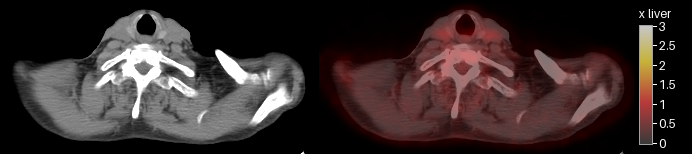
[18F]FDG PET/CT, axial view; CT on the left, PET fused with CT on the right.
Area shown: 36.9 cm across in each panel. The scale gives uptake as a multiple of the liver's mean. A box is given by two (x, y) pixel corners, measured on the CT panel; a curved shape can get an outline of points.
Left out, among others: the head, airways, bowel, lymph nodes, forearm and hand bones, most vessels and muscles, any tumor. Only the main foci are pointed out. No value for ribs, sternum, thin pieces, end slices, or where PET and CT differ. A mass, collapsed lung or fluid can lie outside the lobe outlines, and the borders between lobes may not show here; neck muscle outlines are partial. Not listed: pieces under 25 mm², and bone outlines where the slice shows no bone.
Level of the thoracic inlet.
Structures:
Left thyroid lobe: (157, 30)-(165, 38)
Right thyroid lobe: (127, 27)-(134, 37)
Left deep back muscles: (143, 86)-(167, 117); mean uptake 0.4 times the liver's
Right deep back muscles: (112, 81)-(133, 111); mean uptake 0.4 times the liver's
Left clavicle: outline (216, 51) (231, 59) (246, 76) (264, 74) (267, 83) (254, 83) (249, 80) (238, 82) (221, 63)
Left scapula: outline (281, 83) (287, 100) (270, 110) (259, 121) (253, 122) (252, 119) (258, 109) (278, 90) and (266, 70)-(279, 80); mean uptake 0.3 times the liver's
Vertebrae (parts of three levels): (135, 44)-(148, 48) and (122, 51)-(159, 94) and (112, 71)-(126, 84) and (157, 77)-(170, 88) and (133, 95)-(139, 117)
Right ribs: (101, 52)-(126, 70) and (95, 71)-(114, 87)
Left ribs: (162, 55)-(194, 76) and outline (169, 76) (195, 90) (197, 94) (193, 96) (184, 94) (172, 85)